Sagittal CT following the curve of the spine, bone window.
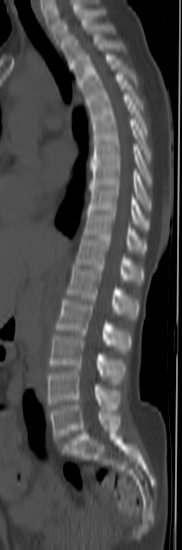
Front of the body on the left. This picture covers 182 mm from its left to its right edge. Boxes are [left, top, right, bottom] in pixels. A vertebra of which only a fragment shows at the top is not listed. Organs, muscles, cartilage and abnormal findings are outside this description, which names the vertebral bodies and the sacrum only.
Vertebral bodies, top to bottom:
C7: [41, 0, 55, 9] (only partly shown)
T1: [46, 13, 59, 29]
T2: [56, 29, 69, 45]
T3: [66, 45, 82, 61]
T4: [74, 59, 93, 80]
T5: [82, 79, 104, 94]
T6: [88, 95, 111, 119]
T7: [93, 115, 116, 139]
T8: [94, 140, 119, 159]
T9: [93, 165, 119, 184]
T10: [90, 190, 118, 209]
T11: [85, 215, 113, 239]
T12: [76, 240, 106, 266]
L1: [68, 270, 99, 299]
L2: [58, 305, 92, 330]
L3: [50, 335, 82, 364]
L4: [47, 370, 79, 401]
L5: [51, 405, 82, 435]
Sacrum and coccyx: [62, 430, 154, 539]